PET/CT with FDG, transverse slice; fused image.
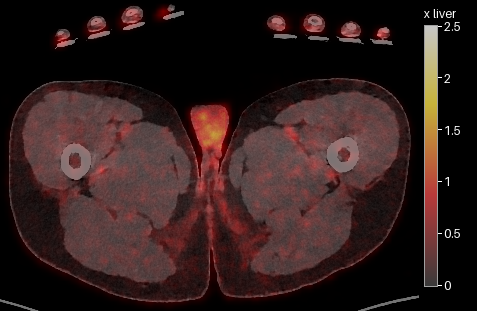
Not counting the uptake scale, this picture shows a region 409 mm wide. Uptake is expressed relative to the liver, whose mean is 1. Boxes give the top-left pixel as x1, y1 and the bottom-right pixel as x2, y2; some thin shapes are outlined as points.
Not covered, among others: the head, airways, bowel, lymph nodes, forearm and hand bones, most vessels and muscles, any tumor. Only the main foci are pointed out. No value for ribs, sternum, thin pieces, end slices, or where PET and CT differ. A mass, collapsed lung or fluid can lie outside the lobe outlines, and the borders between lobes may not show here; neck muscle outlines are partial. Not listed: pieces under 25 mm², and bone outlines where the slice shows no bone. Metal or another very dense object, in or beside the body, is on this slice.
Upper thighs.
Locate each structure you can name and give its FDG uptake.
The left gluteus maximus is at x1=260 y1=191 x2=349 y2=270, mean uptake 0.2 times the liver's. Right gluteus maximus x1=62 y1=197 x2=169 y2=277: mean uptake 0.2 times the liver's. Left femur, x1=327 y1=136 x2=359 y2=172, mean uptake 0.2 times the liver's. The right femur is at x1=60 y1=142 x2=91 y2=178, mean uptake 0.2 times the liver's.